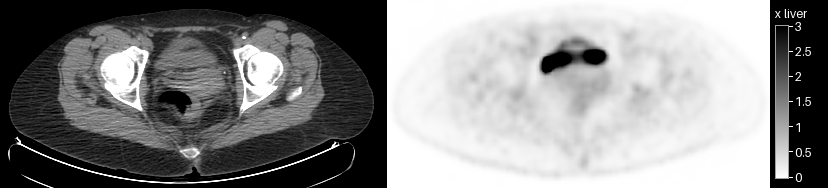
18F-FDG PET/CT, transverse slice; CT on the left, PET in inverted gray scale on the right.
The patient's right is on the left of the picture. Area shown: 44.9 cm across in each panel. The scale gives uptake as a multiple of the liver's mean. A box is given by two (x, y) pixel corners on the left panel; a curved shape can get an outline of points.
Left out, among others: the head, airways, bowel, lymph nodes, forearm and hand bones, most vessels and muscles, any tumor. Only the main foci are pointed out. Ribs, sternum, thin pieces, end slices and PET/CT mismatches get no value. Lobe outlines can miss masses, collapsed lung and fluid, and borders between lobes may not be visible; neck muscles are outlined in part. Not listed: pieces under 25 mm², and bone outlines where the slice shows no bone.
Pelvis.
| Structure | Location | Uptake |
|---|---|---|
| urinary bladder | (156, 40)-(214, 68) | peak over 3 x liver, where the scale ends |
| left external iliac or femoral artery | (242, 32)-(247, 38) | - |
| right external iliac or femoral artery | (137, 34)-(143, 40) | - |
| left external iliac or femoral vein | (233, 37)-(242, 46) | - |
| right external iliac or femoral vein | (142, 38)-(151, 48) | - |
| left gluteus maximus | outline (314, 91) (320, 95) (318, 102) (303, 120) (231, 145) (215, 144) (217, 135) (247, 117) (290, 104) | mean uptake 0.3 times the liver's |
| right gluteus maximus | (64, 98)-(170, 149) | mean uptake 0.3 times the liver's |
| left gluteus medius | (301, 59)-(313, 85) | - |
| right gluteus medius | (60, 56)-(88, 101) | mean uptake 0.4 times the liver's |
| left gluteus minimus | (288, 55)-(298, 81) | - |
| right gluteus minimus | (83, 67)-(104, 95) | - |
| left iliopsoas | (248, 27)-(277, 47) | mean uptake 0.3 times the liver's |
| right iliopsoas | (102, 28)-(136, 47) | mean uptake 0.3 times the liver's |
| left hip bone around the acetabulum | (234, 45)-(275, 112) | mean uptake 0.6 times the liver's |
| right hip bone around the acetabulum | (107, 47)-(147, 109) | mean uptake 0.6 times the liver's |
| coccyx or lowest sacrum | (181, 148)-(198, 157) | - |
| left femur | (248, 52)-(282, 87) | mean uptake 0.3 times the liver's |
| right femur | (101, 53)-(133, 85) | mean uptake 0.3 times the liver's |